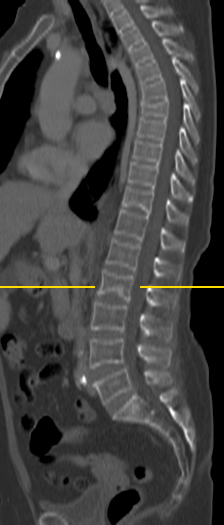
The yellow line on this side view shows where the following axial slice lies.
The line runs through the body of L2.
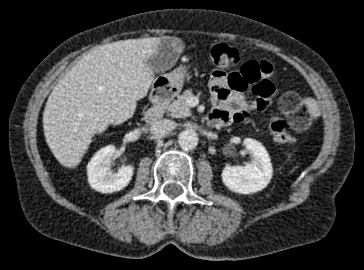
Transverse CT slice, soft-tissue window.
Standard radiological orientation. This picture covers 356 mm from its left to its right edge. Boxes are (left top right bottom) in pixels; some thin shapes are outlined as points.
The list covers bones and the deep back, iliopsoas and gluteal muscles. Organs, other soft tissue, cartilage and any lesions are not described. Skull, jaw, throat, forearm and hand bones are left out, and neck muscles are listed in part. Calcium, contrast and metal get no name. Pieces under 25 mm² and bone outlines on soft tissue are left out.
L2 vertebra at outline 168,151 179,151 190,157 191,190 211,204 177,199 171,208 168,199 134,199 154,187 155,163. The left deep back muscles are at (177 203 234 242). Right deep back muscles: (106 203 167 241). Left psoas: (197 160 211 192). Right psoas at (137 159 148 188).